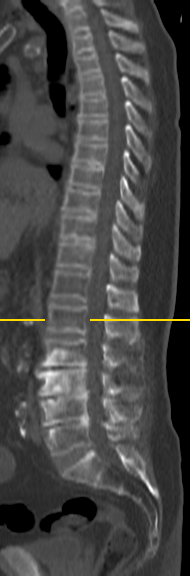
Sagittal CT along the spine; the yellow line, broken over the vertebra, marks the level of the next picture.
The slice is at L1.
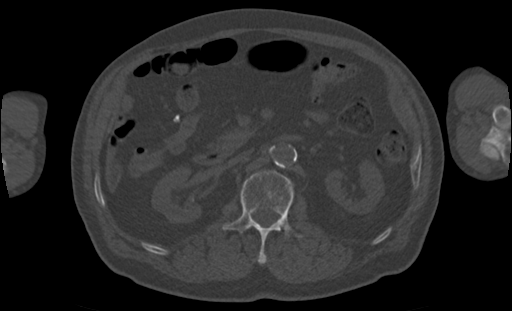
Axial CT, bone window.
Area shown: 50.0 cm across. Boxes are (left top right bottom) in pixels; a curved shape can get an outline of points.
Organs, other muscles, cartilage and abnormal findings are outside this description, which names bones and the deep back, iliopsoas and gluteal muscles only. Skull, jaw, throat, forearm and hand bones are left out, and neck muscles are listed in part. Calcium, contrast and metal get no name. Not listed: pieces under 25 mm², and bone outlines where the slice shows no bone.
Structures:
- L1 vertebra: (223 170 293 263)
- Left 10th rib: (411 149 420 186)
- Left 11th rib: (374 227 391 243)
- Right 10th rib: (95 172 103 205)
- Right 11th rib: (141 241 166 254)
- Left humerus: (480 144 499 159)
- Left deep back muscles: (269 235 345 280)
- Right deep back muscles: (177 235 256 279)
- Left psoas: (297 204 303 220)
- Right psoas: (224 201 236 212)